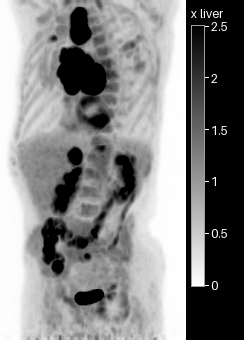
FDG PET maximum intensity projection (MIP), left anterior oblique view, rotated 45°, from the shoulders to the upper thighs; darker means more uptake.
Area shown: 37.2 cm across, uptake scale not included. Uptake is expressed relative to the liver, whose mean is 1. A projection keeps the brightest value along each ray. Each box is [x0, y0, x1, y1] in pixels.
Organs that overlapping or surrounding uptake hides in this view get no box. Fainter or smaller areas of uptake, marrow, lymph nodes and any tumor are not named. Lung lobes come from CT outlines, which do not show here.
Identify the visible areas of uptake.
| Structure | Location | Uptake |
|---|---|---|
| heart | [57, 70, 114, 135] | peak above 2.5 times the liver's mean, the top of the scale |
| liver | [16, 132, 99, 225] | projected value about 1.1 x the liver's mean |
| left kidney | [104, 147, 143, 205] | peak above 2.5 times the liver's mean, the top of the scale |
| right kidney | [46, 159, 87, 218] | peak above 2.5 times the liver's mean, the top of the scale |
| urinary bladder | [67, 289, 105, 308] | peak above 2.5 times the liver's mean, the top of the scale |
An area of increased uptake lies in the chest, covering [55, 7, 107, 95]; peak above 2.5 times the liver's mean, the top of the scale. There is a focus of increased uptake over the liver (peak above 2.5 times the liver's mean, the top of the scale), at [67, 147, 84, 165]. There is a focus of increased uptake in the lower chest or upper abdomen, left of the midline (peak above 2.5 times the liver's mean, the top of the scale), at [96, 144, 106, 153]. A focus of increased uptake lies in the right lung field, in or next to the right upper lobe, at [47, 34, 57, 42]; peak uptake 2.4 times the liver's mean. There is a focus of increased uptake in the left lung field, in or next to the left upper lobe (peak uptake 1.8 times the liver's mean), at [123, 43, 134, 49]. There is a focus of increased uptake in the lower neck, left of the midline (peak uptake 1.7 times the liver's mean), at [94, 0, 103, 10].
Further increased uptake at [67, 230, 94, 250], [50, 257, 65, 275], [92, 212, 106, 234] and [105, 198, 113, 208] (brightest of these: peak above 2.5 times the liver's mean, the top of the scale) lies outside the named organs, though on this projection it may overlap them. There is also increased uptake at [40, 217, 61, 265] and [53, 219, 73, 240] on this projection (brightest of these: peak above 2.5 times the liver's mean, the top of the scale).